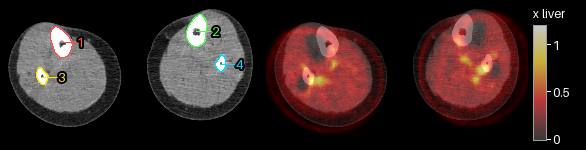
[18F]FDG PET/CT, axial slice; CT on the left, PET fused with CT on the right.
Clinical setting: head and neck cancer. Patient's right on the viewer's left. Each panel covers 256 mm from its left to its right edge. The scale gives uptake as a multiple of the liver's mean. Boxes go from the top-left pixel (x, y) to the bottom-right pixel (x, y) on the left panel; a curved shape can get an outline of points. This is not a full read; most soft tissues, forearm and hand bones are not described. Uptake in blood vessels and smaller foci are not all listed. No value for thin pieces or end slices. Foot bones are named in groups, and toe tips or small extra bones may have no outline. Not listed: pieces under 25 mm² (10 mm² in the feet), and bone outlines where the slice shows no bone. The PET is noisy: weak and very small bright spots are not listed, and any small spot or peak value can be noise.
Lower legs.
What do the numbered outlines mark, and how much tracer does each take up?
1: right tibia, mean uptake 0.3 times the liver's
2: left tibia, mean uptake 0.3 times the liver's
3: right fibula
4: left fibula